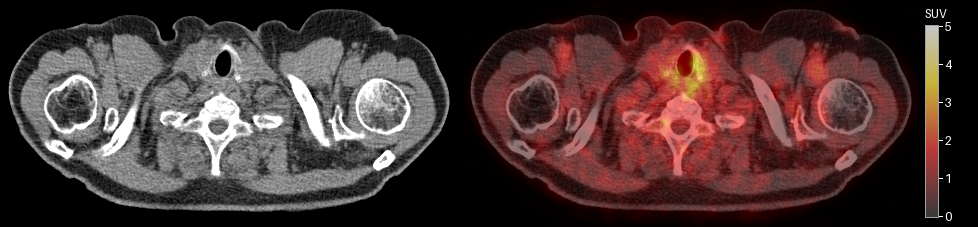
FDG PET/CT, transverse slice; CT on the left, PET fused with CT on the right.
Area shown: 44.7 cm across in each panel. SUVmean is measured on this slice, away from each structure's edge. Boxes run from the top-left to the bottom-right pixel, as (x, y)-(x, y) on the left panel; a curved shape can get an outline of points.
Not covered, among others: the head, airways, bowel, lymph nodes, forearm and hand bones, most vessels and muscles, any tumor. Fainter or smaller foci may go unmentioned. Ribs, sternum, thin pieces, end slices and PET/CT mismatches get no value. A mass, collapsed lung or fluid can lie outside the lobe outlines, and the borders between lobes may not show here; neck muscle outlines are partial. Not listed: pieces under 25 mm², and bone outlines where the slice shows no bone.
Lower neck and top of the chest.
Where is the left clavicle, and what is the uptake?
Outline (289, 76) (306, 87) (332, 145) (323, 145) (313, 133); SUVmean about 0.9.
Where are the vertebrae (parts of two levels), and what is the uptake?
At (205, 94)-(238, 115) and outline (203, 108) (216, 116) (207, 122) (210, 132) (216, 136) (230, 126) (223, 116) (234, 113) (238, 113) (240, 121) (255, 128) (250, 135) (234, 135) (224, 145) (218, 156) (218, 174) (213, 172) (213, 156) (202, 134) (176, 127) (182, 121) (198, 118); SUVmean about 1.8.
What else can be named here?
Right scapula: (47, 139)-(72, 157) and (105, 109)-(117, 130); SUVmean about 0.5
Right humerus: (44, 75)-(97, 134); SUVmean about 0.4
Right deep back muscles: (179, 136)-(207, 172); SUVmean about 1.1
Left rib: (254, 116)-(281, 128)
Left humerus: (355, 79)-(410, 134); SUVmean about 0.5
Left deep back muscles: (223, 139)-(256, 175); SUVmean about 1.2
Right rib: (160, 111)-(185, 125)
Left thyroid lobe: (242, 74)-(249, 81)
Right clavicle: outline (132, 111) (131, 127) (122, 144) (106, 155) (98, 153) (97, 150) (108, 141); SUVmean about 0.8
Left scapula: outline (338, 108) (342, 121) (349, 130) (356, 133) (364, 130) (368, 135) (364, 138) (344, 138) (335, 143) (332, 139) (331, 120) and (374, 150)-(394, 169); SUVmean about 1.1
There is a focus of increased uptake in the lower neck, left of the midline (peak SUV 3.7 in this picture), at (231, 59)-(237, 71).